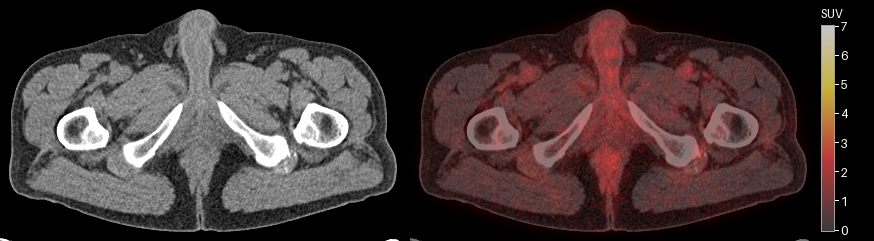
18F-FDG PET/CT, axial slice; CT on the left, PET fused with CT on the right.
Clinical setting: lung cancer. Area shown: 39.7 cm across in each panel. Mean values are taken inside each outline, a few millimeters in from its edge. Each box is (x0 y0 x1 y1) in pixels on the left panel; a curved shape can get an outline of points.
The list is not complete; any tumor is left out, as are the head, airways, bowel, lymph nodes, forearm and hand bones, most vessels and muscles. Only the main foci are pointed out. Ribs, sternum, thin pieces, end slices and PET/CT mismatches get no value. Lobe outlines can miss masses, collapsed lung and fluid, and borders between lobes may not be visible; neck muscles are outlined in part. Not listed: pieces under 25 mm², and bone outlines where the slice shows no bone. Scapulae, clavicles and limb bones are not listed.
Pelvic level.
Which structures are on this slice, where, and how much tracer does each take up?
Left gluteus maximus, (225 153 375 209), SUVmean about 0.6. Right gluteus maximus, (38 158 171 212), SUVmean about 0.7. Left iliopsoas, (292 84 312 105), SUVmean about 0.7. Right iliopsoas: (88 93 103 109). The left hip bone is at outline 218,101 256,133 281,136 289,154 272,166 259,163 247,142 227,125 216,106, SUVmean about 0.7. The right hip bone is at outline 179,104 180,115 154,154 140,166 130,163 125,158 124,146 151,135, SUVmean about 0.8.